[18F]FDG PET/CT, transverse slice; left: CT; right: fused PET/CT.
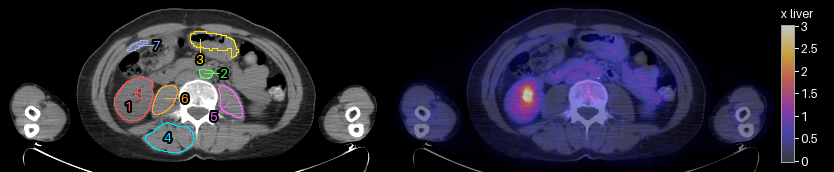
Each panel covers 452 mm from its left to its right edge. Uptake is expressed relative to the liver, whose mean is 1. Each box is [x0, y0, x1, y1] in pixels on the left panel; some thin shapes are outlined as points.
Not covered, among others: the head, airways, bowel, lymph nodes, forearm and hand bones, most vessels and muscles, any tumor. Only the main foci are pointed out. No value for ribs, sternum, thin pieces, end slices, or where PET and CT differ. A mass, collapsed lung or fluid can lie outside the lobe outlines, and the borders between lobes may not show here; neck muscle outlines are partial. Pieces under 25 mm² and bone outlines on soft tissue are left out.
Abdomen.
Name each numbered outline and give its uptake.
1: right kidney, mean uptake 1.2 times the liver's
2: aorta
3: stomach, mean uptake 0.5 times the liver's
4: right deep back muscles, mean uptake 0.3 times the liver's
5: left psoas, mean uptake 0.2 times the liver's
6: right psoas, mean uptake 0.2 times the liver's
7: liver
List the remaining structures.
Left kidney: [252, 107, 258, 114]
Inferior vena cava: [177, 71, 193, 79]
Left deep back muscles: [201, 123, 245, 152]; mean uptake 0.2 times the liver's
Vertebra: [171, 80, 221, 132]; mean uptake 0.8 times the liver's
Increased uptake in or close to the right kidney lies at [132, 87, 142, 102]; peak above 3 times the liver's mean, the top of the scale.